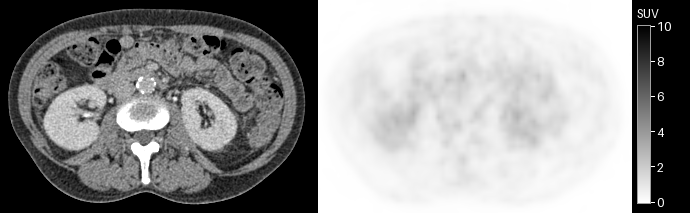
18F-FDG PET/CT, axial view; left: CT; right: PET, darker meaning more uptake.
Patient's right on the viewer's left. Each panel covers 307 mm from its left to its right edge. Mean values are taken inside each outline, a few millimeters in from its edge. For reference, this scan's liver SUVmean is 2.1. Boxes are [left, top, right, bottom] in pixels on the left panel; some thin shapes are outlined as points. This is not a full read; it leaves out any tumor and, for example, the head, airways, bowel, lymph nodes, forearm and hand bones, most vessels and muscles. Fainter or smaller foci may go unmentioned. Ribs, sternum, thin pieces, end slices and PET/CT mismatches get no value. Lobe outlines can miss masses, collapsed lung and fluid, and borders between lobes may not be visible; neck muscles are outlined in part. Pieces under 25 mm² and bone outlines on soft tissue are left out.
Abdomen.
[{"structure": "left kidney", "location": "[181, 89, 235, 149]", "uptake": "SUVmean 1.7, below the liver"}, {"structure": "right kidney", "location": "[44, 84, 106, 149]", "uptake": "SUVmean 1.6, below the liver"}, {"structure": "aorta", "location": "[136, 78, 155, 92]", "uptake": "SUVmean 1.8, similar to the liver"}, {"structure": "inferior vena cava", "location": "[113, 81, 134, 98]", "uptake": "SUVmean 1.6, below the liver"}, {"structure": "left deep back muscles", "location": "[152, 150, 205, 189]", "uptake": "SUVmean 0.6"}, {"structure": "right deep back muscles", "location": "[81, 155, 138, 189]", "uptake": "SUVmean 0.6"}, {"structure": "left psoas", "location": "[170, 107, 188, 138]", "uptake": "SUVmean 0.7"}, {"structure": "right psoas", "location": "[98, 110, 117, 143]", "uptake": "SUVmean 0.8"}, {"structure": "vertebra", "location": "[116, 109, 168, 131] and [132, 142, 158, 183]"}]